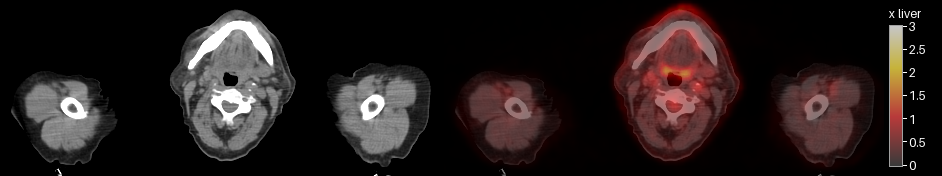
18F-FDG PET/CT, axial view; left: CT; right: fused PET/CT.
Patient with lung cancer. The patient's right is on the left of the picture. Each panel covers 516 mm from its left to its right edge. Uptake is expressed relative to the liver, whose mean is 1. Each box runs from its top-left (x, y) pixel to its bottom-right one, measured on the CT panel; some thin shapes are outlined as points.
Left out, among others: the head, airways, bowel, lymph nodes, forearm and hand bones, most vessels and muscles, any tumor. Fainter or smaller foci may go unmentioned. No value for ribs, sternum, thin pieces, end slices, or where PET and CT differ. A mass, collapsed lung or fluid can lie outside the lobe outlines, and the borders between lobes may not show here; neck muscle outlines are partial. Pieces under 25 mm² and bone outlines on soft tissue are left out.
Level of the upper cervical spine.
Left humerus (361, 95) to (384, 119): about 0.2 x liver. The right humerus is at (61, 98) to (85, 118), about 0.3 x liver. Cervical vertebra: (212, 89) to (254, 124).
A focus of increased uptake lies at the level of the upper neck, near the midline, in front of the spine, at (219, 67) to (228, 73); up to 1.7 x liver. Focal uptake at the level of the upper neck, left of the midline, in front of the spine, at (235, 70) to (244, 76): up to 1.6 x liver.